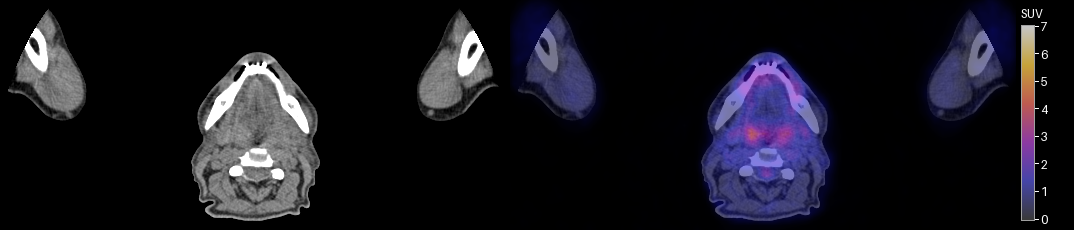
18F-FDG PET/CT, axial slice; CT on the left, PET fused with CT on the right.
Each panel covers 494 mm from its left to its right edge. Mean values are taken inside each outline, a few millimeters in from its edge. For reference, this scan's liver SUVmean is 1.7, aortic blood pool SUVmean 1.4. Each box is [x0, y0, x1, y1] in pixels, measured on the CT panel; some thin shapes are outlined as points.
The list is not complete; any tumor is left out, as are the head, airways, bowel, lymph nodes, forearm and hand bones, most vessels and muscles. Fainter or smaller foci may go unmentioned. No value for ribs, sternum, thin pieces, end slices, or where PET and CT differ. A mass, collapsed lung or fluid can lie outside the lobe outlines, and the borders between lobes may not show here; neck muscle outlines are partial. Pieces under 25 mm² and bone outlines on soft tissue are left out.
Level of the upper cervical spine.
Structures:
Left humerus: [458, 32, 482, 76]; mean SUV 0.5
Right humerus: [25, 29, 47, 72]; mean SUV 0.4
Cervical vertebrae (parts of two levels): [252, 148, 266, 154] and [241, 153, 272, 166] and [230, 165, 241, 175] and [273, 168, 283, 178]
Focal uptake at the level of the upper neck, right of the midline, in front of the spine, at [235, 126, 259, 142]: SUV up to 4.0 here. A focus of increased uptake lies at the level of the upper neck, left of the midline, in front of the spine, at [267, 128, 281, 142]; SUV up to 3.2 here. A focus of increased uptake lies at the level of the upper neck, over 4 cm in front of the spine, near the midline, at [244, 75, 251, 79]; SUV up to 2.5 here.